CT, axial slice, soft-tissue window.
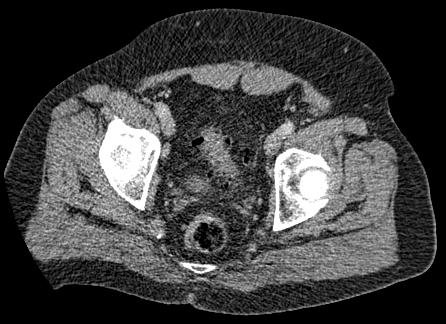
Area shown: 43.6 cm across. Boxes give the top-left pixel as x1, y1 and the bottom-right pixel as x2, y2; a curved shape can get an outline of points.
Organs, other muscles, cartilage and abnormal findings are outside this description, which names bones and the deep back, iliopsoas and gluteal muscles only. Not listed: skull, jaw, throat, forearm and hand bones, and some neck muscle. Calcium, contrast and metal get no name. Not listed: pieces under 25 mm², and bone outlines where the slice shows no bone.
Pelvic level.
| Structure | Location |
|---|---|
| left ilium and acetabulum | x1=274 y1=148 x2=331 y2=230 |
| right ilium and acetabulum | x1=100 y1=117 x2=159 y2=210 |
| sacrum | x1=181 y1=263 x2=214 y2=273 |
| left femur | x1=297 y1=169 x2=332 y2=200 |
| left gluteus maximus | x1=224 y1=223 x2=394 y2=290 |
| right gluteus maximus | outline 46,192 54,195 57,204 67,214 87,225 142,238 174,266 176,274 173,279 158,281 102,257 47,253 35,242 32,234 35,214 |
| left gluteus medius | x1=332 y1=163 x2=391 y2=233 |
| right gluteus medius | x1=46 y1=121 x2=86 y2=205 |
| left gluteus minimus | outline 351,152 357,152 362,158 356,193 330,221 315,225 345,184 |
| right gluteus minimus | x1=78 y1=123 x2=111 y2=194 |
| left iliopsoas | x1=289 y1=120 x2=359 y2=150 |
| right iliopsoas | x1=104 y1=92 x2=154 y2=130 |